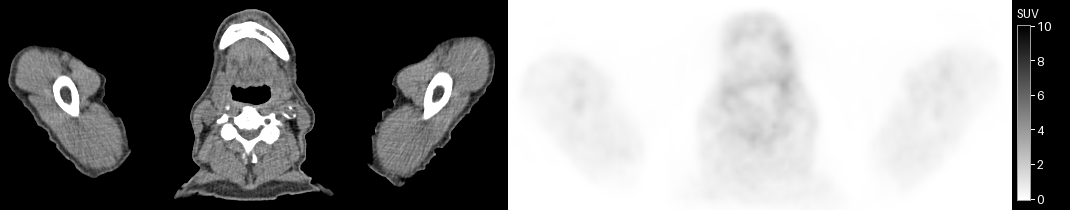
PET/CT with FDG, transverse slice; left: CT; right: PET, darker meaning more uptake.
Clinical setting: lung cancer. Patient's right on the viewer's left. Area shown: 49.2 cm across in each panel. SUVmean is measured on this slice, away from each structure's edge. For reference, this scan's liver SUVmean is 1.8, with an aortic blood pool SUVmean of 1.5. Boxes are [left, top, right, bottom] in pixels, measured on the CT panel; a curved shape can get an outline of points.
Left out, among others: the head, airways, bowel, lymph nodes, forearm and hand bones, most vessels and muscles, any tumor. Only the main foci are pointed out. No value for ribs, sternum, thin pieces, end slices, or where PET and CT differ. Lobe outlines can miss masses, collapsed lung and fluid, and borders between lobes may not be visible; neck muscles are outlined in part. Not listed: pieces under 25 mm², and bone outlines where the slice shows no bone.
Level of the middle cervical spine.
[{"structure": "left humerus", "location": "[423, 72, 452, 119]", "uptake": "SUVmean 0.8"}, {"structure": "right humerus", "location": "[53, 76, 78, 116]", "uptake": "SUVmean 0.9"}, {"structure": "cervical vertebrae (parts of two levels)", "location": "[235, 108, 278, 137] and [218, 115, 227, 123] and [222, 124, 259, 152] and [259, 132, 268, 140] and [222, 135, 232, 138] and [268, 136, 274, 141]", "uptake": "SUVmean 1.5"}]